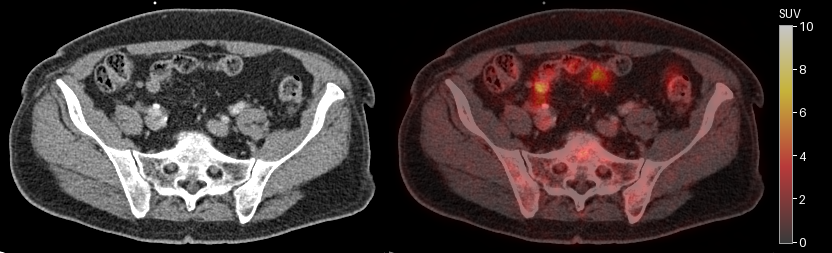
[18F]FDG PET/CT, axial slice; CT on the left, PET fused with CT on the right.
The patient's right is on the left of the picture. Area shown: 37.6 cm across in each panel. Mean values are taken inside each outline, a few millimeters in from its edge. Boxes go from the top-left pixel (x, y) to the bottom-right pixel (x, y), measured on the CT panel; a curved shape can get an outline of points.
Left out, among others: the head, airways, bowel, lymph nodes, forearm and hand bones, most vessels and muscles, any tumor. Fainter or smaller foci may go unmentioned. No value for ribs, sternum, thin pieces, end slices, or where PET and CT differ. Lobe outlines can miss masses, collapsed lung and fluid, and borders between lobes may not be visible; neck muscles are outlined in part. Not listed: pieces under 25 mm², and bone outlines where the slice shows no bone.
Pelvic level.
Outlined structures:
Left iliac artery: (230, 100) to (246, 113)
Right iliac artery: (145, 105) to (161, 115)
Left iliac vein: (207, 120) to (229, 136); mean SUV 1.4
Right iliac vein: (145, 116) to (160, 130)
Left paraspinal muscles: (196, 199) to (231, 221); mean SUV 0.7
Right paraspinal muscles: (153, 197) to (184, 220); mean SUV 0.8
Left gluteus maximus: (259, 191) to (301, 216); mean SUV 0.5
Right gluteus maximus: (52, 168) to (126, 215); mean SUV 0.6
Left gluteus medius: outline (338, 111) (348, 117) (348, 141) (345, 153) (337, 163) (283, 192) (274, 195) (265, 192) (276, 171) (325, 133) (333, 114); mean SUV 0.8
Right gluteus medius: (33, 99) to (118, 184); mean SUV 0.9
Right gluteus minimus: outline (55, 93) (63, 97) (67, 113) (87, 138) (75, 135) (62, 123) (53, 99)
Left iliacus muscle: outline (316, 94) (317, 113) (309, 132) (292, 146) (274, 155) (262, 156) (259, 150) (267, 137) (276, 130) (294, 127); mean SUV 0.7
Left psoas muscle: (236, 108) to (268, 139); mean SUV 0.8
Right iliopsoas muscle: (76, 87) to (141, 147); mean SUV 0.8
Left iliac bone: outline (327, 84) (337, 85) (343, 96) (326, 108) (317, 133) (272, 170) (251, 218) (241, 223) (236, 212) (235, 191) (249, 181) (256, 160) (278, 159) (301, 143) (315, 123); mean SUV 1.8
Right iliac bone: outline (58, 79) (77, 97) (86, 123) (107, 144) (131, 153) (135, 169) (149, 193) (149, 207) (143, 216) (133, 213) (115, 165) (104, 148) (76, 126) (67, 99) (56, 81); mean SUV 1.7
Sacrum: (135, 133) to (252, 210); mean SUV 2.0
There is increased uptake outside the named organs at (202, 68) to (215, 80) and (146, 83) to (156, 95) (brightest of these: SUV up to 6.1 here).